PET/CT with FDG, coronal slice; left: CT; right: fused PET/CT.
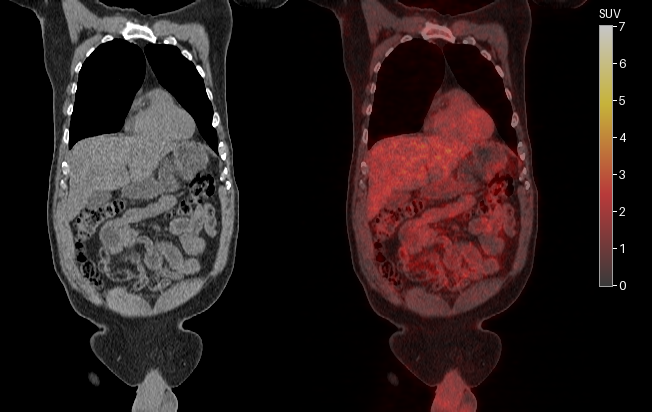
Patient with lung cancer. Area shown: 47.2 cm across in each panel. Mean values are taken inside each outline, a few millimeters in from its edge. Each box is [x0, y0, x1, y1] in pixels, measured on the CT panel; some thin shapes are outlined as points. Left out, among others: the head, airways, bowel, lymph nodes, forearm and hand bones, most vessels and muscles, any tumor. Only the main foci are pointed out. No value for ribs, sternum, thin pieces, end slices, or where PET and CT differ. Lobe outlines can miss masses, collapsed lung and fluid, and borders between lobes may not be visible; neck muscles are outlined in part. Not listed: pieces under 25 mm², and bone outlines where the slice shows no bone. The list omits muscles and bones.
The plane lies in the front part of the trunk.
On this slice:
- Gallbladder: [87, 191, 111, 205]; SUVmean about 1.6
- Liver: [65, 135, 178, 220]; SUVmean about 2.1
- Left lower lobe: [214, 148, 217, 151]
- Right lower lobe: [68, 142, 72, 147]
- Right middle lobe: [68, 92, 133, 141]; SUVmean about 0.3
- Left upper lobe: outline 147,45 170,45 175,47 195,67 196,72 203,81 204,91 211,105 211,126 215,131 215,141 217,142 215,147 212,147 202,136 192,112 183,108 176,97 160,83 144,51; SUVmean about 0.3
- Right upper lobe: [76, 39, 143, 93]; SUVmean about 0.3
- Stomach: [122, 142, 207, 199]; SUVmean about 1.2
- Myocardium: [165, 107, 196, 138]; SUVmean about 2.2
- Right atrium: [124, 97, 136, 128]
- Left ventricle: [173, 112, 192, 134]; SUVmean about 1.9
- Right ventricle: [135, 88, 176, 138]; SUVmean about 1.6